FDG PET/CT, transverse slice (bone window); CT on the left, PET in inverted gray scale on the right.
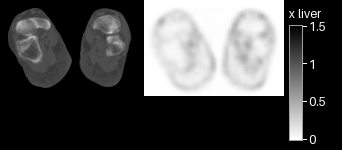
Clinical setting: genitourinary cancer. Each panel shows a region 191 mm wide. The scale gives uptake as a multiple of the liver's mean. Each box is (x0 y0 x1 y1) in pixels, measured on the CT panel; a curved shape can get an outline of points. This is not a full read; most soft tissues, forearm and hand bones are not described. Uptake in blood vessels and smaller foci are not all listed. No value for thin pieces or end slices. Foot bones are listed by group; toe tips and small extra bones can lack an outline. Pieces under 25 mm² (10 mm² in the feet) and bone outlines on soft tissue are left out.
Ankle or foot level.
The left tarsal bones are at (92 15 124 56), mean uptake 0.1 times the liver's. Right tarsal bones, (15 17 49 64), mean uptake 0.1 times the liver's.